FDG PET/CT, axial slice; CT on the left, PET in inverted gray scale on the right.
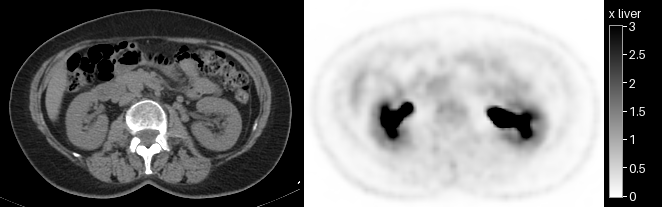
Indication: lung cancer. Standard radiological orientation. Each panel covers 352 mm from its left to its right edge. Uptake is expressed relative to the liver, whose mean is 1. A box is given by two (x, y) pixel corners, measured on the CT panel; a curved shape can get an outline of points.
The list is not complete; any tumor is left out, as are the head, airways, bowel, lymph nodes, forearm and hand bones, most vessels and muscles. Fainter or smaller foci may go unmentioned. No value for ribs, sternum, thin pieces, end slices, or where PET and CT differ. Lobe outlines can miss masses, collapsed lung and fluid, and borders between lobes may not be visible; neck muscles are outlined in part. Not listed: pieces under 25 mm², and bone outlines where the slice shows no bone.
Abdomen.
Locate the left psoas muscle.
At (168, 108)-(184, 133).
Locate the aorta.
At (128, 80)-(142, 93).
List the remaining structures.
Left kidney: (191, 96)-(241, 150); about 1.6 x liver
Liver: (45, 62)-(66, 120); here 0.8 times the whole liver's mean
Left paraspinal muscles: (154, 146)-(207, 181); about 0.4 x liver
Right rib: (73, 152)-(80, 156)
Right psoas muscle: (108, 116)-(123, 141); about 0.4 x liver
Right kidney: (65, 92)-(108, 149); about 2.0 x liver
Right paraspinal muscles: (90, 153)-(142, 181); about 0.4 x liver
Vertebrae (parts of two levels): (126, 100)-(168, 150) and (129, 138)-(139, 151) and (137, 144)-(160, 173); about 0.9 x liver
IVC: (119, 92)-(132, 104)
Increased uptake in or close to the left kidney lies at (183, 106)-(233, 140); peak above the display maximum of 3 x liver. On PET there is increased uptake at (75, 102)-(109, 140), in or next to the right kidney (peak above the display maximum of 3 x liver).